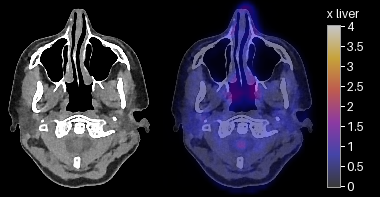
FDG PET/CT, axial slice; left: CT; right: fused PET/CT.
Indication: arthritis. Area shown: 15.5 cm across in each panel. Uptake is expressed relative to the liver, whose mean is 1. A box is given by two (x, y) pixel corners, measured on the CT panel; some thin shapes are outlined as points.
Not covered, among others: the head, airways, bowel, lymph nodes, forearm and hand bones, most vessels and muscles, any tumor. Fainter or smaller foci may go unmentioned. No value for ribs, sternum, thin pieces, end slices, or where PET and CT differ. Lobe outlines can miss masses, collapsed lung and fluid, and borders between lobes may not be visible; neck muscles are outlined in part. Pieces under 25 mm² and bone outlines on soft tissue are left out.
Level of the upper cervical spine.
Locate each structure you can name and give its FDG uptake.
[{"structure": "cervical vertebrae (parts of two levels)", "location": "(54, 115)-(114, 137) and (74, 123)-(83, 132) and (40, 124)-(46, 131) and (74, 156)-(79, 168)", "uptake": "mean uptake 0.5 times the liver's"}]